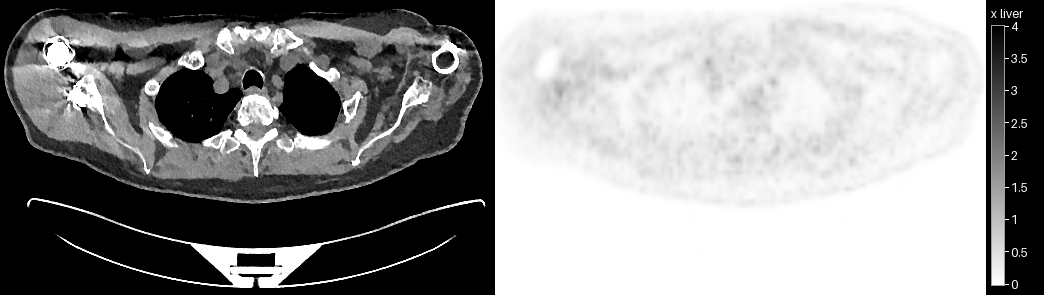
FDG PET/CT, transverse slice; CT on the left, PET in inverted gray scale on the right.
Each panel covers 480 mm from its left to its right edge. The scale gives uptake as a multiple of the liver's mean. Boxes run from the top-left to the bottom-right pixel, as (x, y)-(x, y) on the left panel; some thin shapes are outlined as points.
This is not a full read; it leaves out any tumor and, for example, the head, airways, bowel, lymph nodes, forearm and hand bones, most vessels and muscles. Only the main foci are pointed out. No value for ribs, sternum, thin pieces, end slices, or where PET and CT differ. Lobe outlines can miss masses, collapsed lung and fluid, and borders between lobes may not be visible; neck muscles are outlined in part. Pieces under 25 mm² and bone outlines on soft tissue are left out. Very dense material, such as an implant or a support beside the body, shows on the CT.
Lower neck and top of the chest.
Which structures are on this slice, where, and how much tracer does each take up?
On this slice:
- Left upper lobe: (279, 63)-(343, 136); mean uptake 0.1 times the liver's
- Right upper lobe: (153, 66)-(241, 143); mean uptake 0.2 times the liver's
- Left deep back muscles: (261, 145)-(294, 171); mean uptake 0.5 times the liver's
- Right deep back muscles: (215, 149)-(250, 174); mean uptake 0.5 times the liver's
- Left clavicle: (272, 29)-(300, 51); mean uptake 0.5 times the liver's
- Right clavicle: (216, 29)-(232, 51)
- Left humerus: (433, 41)-(458, 73); mean uptake 0.1 times the liver's
- Right humerus: (43, 35)-(68, 66); mean uptake 0.2 times the liver's
- Left scapula: outline (419, 83) (429, 86) (427, 99) (421, 105) (410, 106) (397, 128) (389, 136) (368, 146) (360, 155) (360, 163) (353, 165) (359, 152) (370, 141) (396, 125) (405, 94); mean uptake 0.3 times the liver's
- Right scapula: outline (89, 80) (102, 98) (103, 116) (109, 129) (128, 146) (137, 149) (148, 172) (137, 152) (121, 146) (111, 137) (99, 111) (69, 94) (78, 81) (86, 83); mean uptake 0.5 times the liver's
- Sternum: (231, 28)-(272, 41)
- Vertebrae (parts of two levels): (236, 98)-(272, 125) and (221, 129)-(246, 152) and (265, 130)-(277, 137) and (244, 133)-(277, 159) and (275, 138)-(292, 152) and (253, 166)-(257, 174); mean uptake 0.6 times the liver's
- Right ribs: (179, 38)-(209, 68) and (144, 81)-(159, 95) and (151, 124)-(178, 146) and (200, 131)-(231, 148)
- Left ribs: (301, 45)-(311, 53) and (311, 63)-(338, 80) and (343, 93)-(359, 121) and (275, 109)-(278, 118) and (293, 135)-(327, 148)